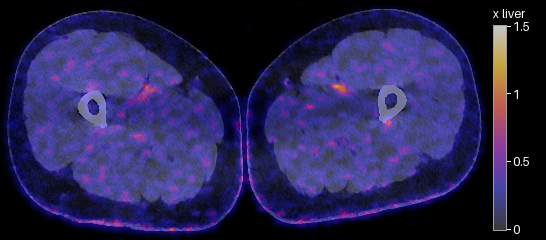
PET/CT with FDG, axial slice; PET fused with CT.
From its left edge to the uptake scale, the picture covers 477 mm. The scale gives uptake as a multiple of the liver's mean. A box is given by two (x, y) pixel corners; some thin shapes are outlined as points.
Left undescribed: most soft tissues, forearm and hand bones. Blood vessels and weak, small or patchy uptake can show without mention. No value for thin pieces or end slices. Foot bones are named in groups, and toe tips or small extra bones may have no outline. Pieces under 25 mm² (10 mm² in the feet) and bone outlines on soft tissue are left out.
Thighs.
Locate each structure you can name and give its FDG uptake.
| Structure | Location | Uptake |
|---|---|---|
| left femur | (377, 82)-(407, 121) | mean uptake 0.1 times the liver's |
| right femur | (78, 89)-(106, 126) | mean uptake 0.2 times the liver's |